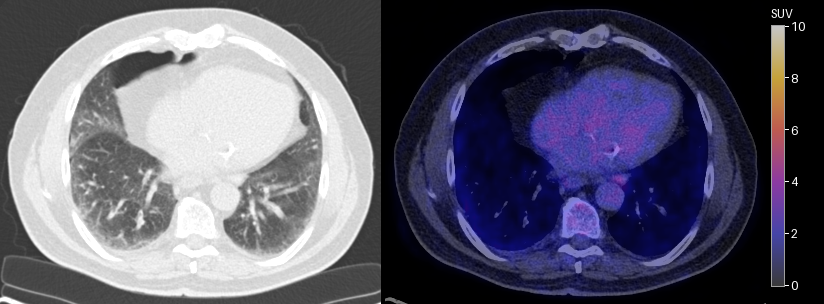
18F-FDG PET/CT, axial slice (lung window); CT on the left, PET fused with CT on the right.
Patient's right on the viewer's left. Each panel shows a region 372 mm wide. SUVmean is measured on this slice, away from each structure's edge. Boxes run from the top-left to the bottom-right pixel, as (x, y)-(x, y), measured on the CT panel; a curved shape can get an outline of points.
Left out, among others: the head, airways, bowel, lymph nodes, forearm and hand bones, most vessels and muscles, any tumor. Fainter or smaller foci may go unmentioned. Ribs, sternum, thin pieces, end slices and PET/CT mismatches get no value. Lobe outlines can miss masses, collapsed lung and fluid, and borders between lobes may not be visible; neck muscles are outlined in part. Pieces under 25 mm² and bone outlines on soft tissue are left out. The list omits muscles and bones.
Chest.
Left lower lobe (223, 162)-(320, 256): SUVmean 1.1. Right lower lobe (69, 132)-(177, 250): SUVmean 1.1. Right middle lobe, outline (144, 51) (158, 54) (171, 51) (177, 60) (187, 52) (193, 52) (196, 58) (186, 64) (167, 64) (146, 71) (118, 88) (116, 95) (126, 136) (114, 131) (100, 131) (69, 151) (70, 125) (87, 83) (109, 63), SUVmean 0.6. The left upper lobe is at outline (291, 75) (313, 103) (322, 140) (322, 158) (320, 161) (297, 161) (273, 170) (260, 170) (261, 165) (303, 135) (304, 126) (298, 116) (301, 97), SUVmean 1.0. Myocardium, outline (261, 80) (282, 83) (291, 89) (296, 102) (293, 122) (280, 144) (265, 158) (251, 164) (237, 164) (234, 157) (259, 148) (280, 127) (287, 108) (283, 92) (276, 88) (260, 88) (226, 115) (210, 119) (205, 124) (203, 120) (238, 89), SUVmean 1.6. Left atrium, (169, 134)-(229, 171), SUVmean 2.3. Right atrium (147, 94)-(197, 148): SUVmean 2.4. Left ventricle (204, 88)-(286, 156): SUVmean 2.4. Right ventricle (181, 66)-(265, 119): SUVmean 2.0. The aorta is at (210, 182)-(239, 210), SUVmean 2.3.